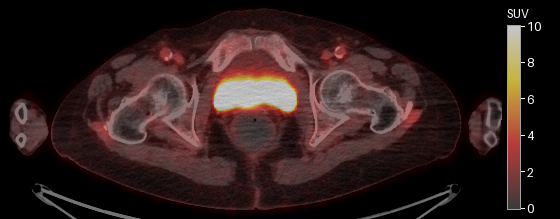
18F-FDG PET/CT, axial view; fused image.
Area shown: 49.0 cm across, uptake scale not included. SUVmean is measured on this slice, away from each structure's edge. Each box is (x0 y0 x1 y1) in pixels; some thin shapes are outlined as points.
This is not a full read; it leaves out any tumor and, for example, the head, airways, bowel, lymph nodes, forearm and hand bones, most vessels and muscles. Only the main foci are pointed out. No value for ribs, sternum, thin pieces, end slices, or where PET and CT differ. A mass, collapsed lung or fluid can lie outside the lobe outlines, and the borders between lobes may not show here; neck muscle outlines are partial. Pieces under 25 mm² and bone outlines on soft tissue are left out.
The slice passes through the pelvis.
On this slice:
Urinary bladder: (216 50 292 104); peak over SUV 10, where the scale ends
Left femoral artery: (334 46 345 57)
Right femoral artery: (160 48 171 59)
Left femoral vein: (321 51 332 59)
Right femoral vein: (173 53 183 62)
Left gluteus maximus: (275 137 386 184); SUVmean about 0.8
Right gluteus maximus: (120 146 231 184); SUVmean about 0.9
Left iliopsoas: (345 55 370 78); SUVmean about 1.0
Right iliopsoas: (131 58 161 79); SUVmean about 0.9
Left hip bone around the acetabulum: outline 308,69 318,77 315,95 348,117 315,146 308,142 315,130; SUVmean about 1.2
Left pubic bone: (254 35 303 71); SUVmean about 1.5
Right hip bone around the acetabulum: (162 78 199 147); SUVmean about 1.2
Right pubic bone: (207 34 249 72); SUVmean about 1.8
Left femur: (320 69 407 133); SUVmean about 0.6
Right femur: (106 73 185 144); SUVmean about 0.6
On PET there is increased uptake at (213 75 296 112), in or next to the urinary bladder (peak over SUV 10, where the scale ends).